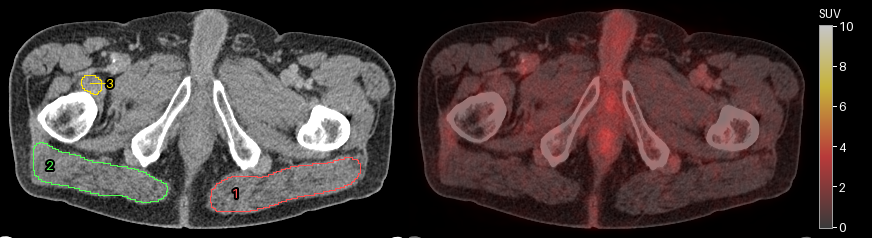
FDG PET/CT, transverse slice; CT on the left, PET fused with CT on the right.
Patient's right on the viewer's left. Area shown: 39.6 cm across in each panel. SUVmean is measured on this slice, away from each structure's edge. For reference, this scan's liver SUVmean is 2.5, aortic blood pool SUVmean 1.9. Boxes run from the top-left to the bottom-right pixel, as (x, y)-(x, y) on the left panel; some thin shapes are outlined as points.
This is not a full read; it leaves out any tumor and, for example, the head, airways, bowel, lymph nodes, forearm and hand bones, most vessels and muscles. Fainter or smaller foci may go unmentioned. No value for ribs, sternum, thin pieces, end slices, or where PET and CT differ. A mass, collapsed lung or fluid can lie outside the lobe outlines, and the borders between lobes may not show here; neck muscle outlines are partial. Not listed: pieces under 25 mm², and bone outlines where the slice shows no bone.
Pelvic level.
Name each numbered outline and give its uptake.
1: left gluteus maximus, mean SUV 0.7
2: right gluteus maximus, mean SUV 0.8
3: right iliopsoas muscle, mean SUV 1.3
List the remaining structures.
Left ischiopubic ramus and ischium: outline (215, 80) (223, 86) (238, 127) (260, 149) (252, 167) (242, 168) (231, 154) (228, 134) (213, 99); mean SUV 1.5
Right ischiopubic ramus and ischium: outline (185, 77) (189, 77) (189, 96) (166, 129) (157, 159) (142, 165) (133, 153) (131, 140) (161, 118); mean SUV 1.4
Left femur: (298, 105)-(349, 151); mean SUV 1.1
Right femur: (38, 92)-(97, 142); mean SUV 1.0